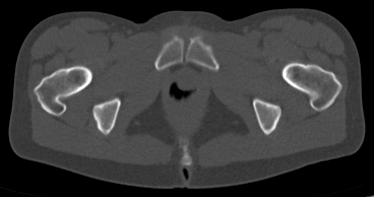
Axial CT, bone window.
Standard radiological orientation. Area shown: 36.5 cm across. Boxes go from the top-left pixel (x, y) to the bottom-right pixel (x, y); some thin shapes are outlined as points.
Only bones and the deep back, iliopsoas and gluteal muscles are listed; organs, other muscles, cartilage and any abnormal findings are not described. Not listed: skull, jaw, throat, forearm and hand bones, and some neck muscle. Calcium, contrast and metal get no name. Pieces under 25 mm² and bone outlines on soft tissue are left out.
Pelvis.
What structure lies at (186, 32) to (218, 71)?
Left pubic bone.
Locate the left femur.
At (281, 61) to (341, 111).
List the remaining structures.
Right pubic bone: (154, 33) to (182, 71)
Right gluteus maximus: (34, 113) to (167, 163)
Left ischium: (253, 98) to (281, 135)
Coccyx or lowest sacrum: (182, 149) to (190, 165)
Left iliopsoas: (265, 33) to (298, 55)
Right iliopsoas: (74, 33) to (108, 58)
Left gluteus maximus: (202, 109) to (342, 166)
Right ischium: (92, 98) to (119, 134)
Right femur: (33, 64) to (93, 115)